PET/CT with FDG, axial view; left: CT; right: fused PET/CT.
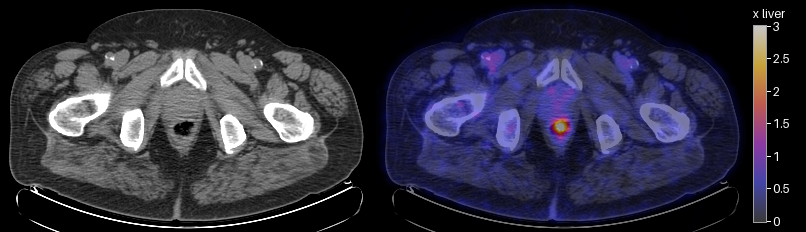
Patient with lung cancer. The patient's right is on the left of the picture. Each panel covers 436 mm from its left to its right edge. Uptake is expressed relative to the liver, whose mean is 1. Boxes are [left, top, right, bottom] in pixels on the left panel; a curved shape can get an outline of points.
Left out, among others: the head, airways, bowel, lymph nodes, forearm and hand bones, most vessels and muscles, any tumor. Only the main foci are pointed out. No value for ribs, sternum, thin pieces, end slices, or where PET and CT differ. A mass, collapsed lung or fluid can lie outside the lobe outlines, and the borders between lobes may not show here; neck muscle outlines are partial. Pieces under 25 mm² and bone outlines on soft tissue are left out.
Pelvis.
Left femoral artery at [254, 60, 260, 66]. Right femoral artery: [105, 53, 113, 62]. Right femoral vein: [116, 53, 125, 62]. Left gluteus maximus, [195, 144, 323, 202], about 0.2 x liver. The right gluteus maximus is at [48, 140, 165, 198], about 0.3 x liver. The left iliopsoas muscle is at [269, 75, 287, 98], about 0.3 x liver. The right iliopsoas muscle is at [76, 64, 99, 88], about 0.4 x liver. Left ischium [220, 115, 245, 153]: about 0.4 x liver. Left pubis, [185, 58, 205, 89], about 0.3 x liver. The right ischium is at [120, 109, 143, 149], about 0.6 x liver. Right pubis, [160, 58, 182, 86], about 0.5 x liver. Left femur [263, 102, 314, 142]: about 0.4 x liver. The right femur is at [49, 92, 110, 135], about 0.5 x liver.
There is also increased uptake at [178, 120, 190, 132] (peak above the display maximum of 3 x liver), outside the named organs.